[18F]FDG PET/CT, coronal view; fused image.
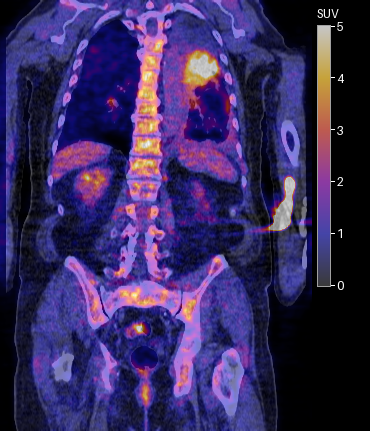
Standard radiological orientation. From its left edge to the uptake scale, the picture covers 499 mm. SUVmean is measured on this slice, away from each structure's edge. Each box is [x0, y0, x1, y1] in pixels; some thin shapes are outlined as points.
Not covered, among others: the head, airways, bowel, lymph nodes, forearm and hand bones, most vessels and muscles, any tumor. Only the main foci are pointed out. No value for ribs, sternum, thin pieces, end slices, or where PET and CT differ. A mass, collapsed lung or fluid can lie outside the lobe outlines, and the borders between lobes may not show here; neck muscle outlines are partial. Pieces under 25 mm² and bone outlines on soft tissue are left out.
The plane lies in the back part of the trunk.
Outlined structures:
Left kidney: [193, 184, 201, 192]
Right kidney: [74, 167, 109, 200]; SUVmean 2.7, above the liver
Liver: [52, 142, 109, 179]; SUVmean 2.3
Left lower lobe: [183, 79, 229, 143]; SUVmean 1.0, below the liver
Right lower lobe: [58, 62, 138, 156]; SUVmean 0.8, well below the liver
Left upper lobe: [212, 71, 223, 80]
Right upper lobe: [80, 22, 137, 81]; SUVmean 1.0, below the liver
Spleen: [178, 146, 237, 181]; SUVmean 2.0, similar to the liver
Aorta: [162, 51, 182, 136]; SUVmean 1.6, below the liver
Left deep back muscles: [154, 0, 171, 10]; SUVmean 1.1
Right deep back muscles: [124, 0, 144, 16]; SUVmean 1.1
Right gluteus maximus: [57, 407, 76, 430] and [35, 326, 47, 363] and [40, 375, 56, 400]
Left gluteus medius: [210, 268, 249, 344]; SUVmean 1.0
Right gluteus medius: [39, 268, 81, 351]; SUVmean 0.9
Left gluteus minimus: outline 205,292 209,292 207,319 217,339 213,342 206,333 205,322 202,318 202,307 200,306
Left iliacus: [183, 270, 204, 288]; SUVmean 1.2
Left psoas: [162, 195, 171, 226]; SUVmean 1.8
Right psoas: [117, 189, 125, 207]
Left hip bone: outline 216,255 222,255 227,265 219,273 213,275 199,296 199,346 190,358 189,389 187,393 175,396 173,392 176,383 176,371 173,360 185,331 185,322 176,318 181,308 182,294 185,290 187,292 199,286 208,273 212,259; SUVmean 2.2
Right ilium: outline 68,255 78,260 87,276 93,281 102,312 107,319 97,327 92,327 89,323 86,298 77,275 65,265 65,259; SUVmean 2.3
Right hip bone: [101, 345, 115, 389]
Sacrum: [100, 281, 180, 316]; SUVmean 2.3
Left femur: [212, 349, 243, 417]; SUVmean 1.2
Right femur: [52, 352, 72, 381]; SUVmean 0.6
Left humerus: [281, 118, 298, 166] and [303, 199, 305, 205]; SUVmean 1.1
Left scapula: outline 211,0 223,0 223,1 221,2 221,6 223,7 225,11 227,11 228,13 230,13 232,17 232,23 234,27 236,28 237,30 239,30 240,28 243,30 243,35 242,36 237,36 236,38 236,37 233,35 233,30 232,29 232,19 230,15 229,14 227,14 226,12 224,12 223,10 221,10 218,4 217,3 215,3 214,1 211,1; SUVmean 1.2
Right scapula: outline 61,0 76,0 81,4 90,4 91,2 95,4 98,2 102,6 105,4 106,6 105,8 89,6 84,10 80,10 73,20 65,24 63,40 61,44 57,44 52,42 51,37 61,36 63,24 69,21 76,12 73,6 62,3; SUVmean 1.6
Vertebrae (parts of 16 levels): [146, 0, 153, 8] and outline 168,4 172,6 171,12 166,12 163,15 163,20 150,16 146,18 145,21 138,21 138,17 147,11 163,13 and [126, 9, 131, 16] and [156, 19, 162, 38] and [138, 22, 145, 33] and [141, 37, 162, 53] and [138, 52, 160, 72] and [139, 71, 158, 87] and [136, 86, 158, 102] and [133, 101, 159, 117] and [133, 118, 160, 136] and [129, 137, 161, 155] and [127, 157, 160, 179] and [127, 180, 159, 200] and [124, 204, 135, 218] and [150, 206, 157, 218] and outline 127,223 130,223 129,235 132,238 136,232 138,232 138,235 135,236 132,254 129,256 129,253 127,252 129,234 124,233 121,235 122,230 126,228 and [144, 225, 164, 250] and [132, 227, 135, 233] and [110, 229, 115, 237] and [144, 244, 168, 261] and [120, 245, 135, 265] and [147, 259, 170, 278] and [103, 262, 129, 276] and [136, 281, 149, 284]; SUVmean 3.3
Right ribs: outline 111,11 117,11 117,14 115,16 112,16 111,18 108,18 107,20 102,21 95,27 96,22 99,21 107,13 110,13 and [123, 21, 131, 29] and [138, 36, 142, 44] and [77, 39, 87, 53] and [73, 60, 80, 68] and [69, 75, 76, 85] and [63, 94, 69, 106] and [58, 114, 64, 126] and [52, 141, 57, 155] and [48, 174, 51, 185] and [58, 204, 62, 213]
Left ribs: outline 177,4 187,4 188,6 193,7 200,13 203,18 196,16 189,10 174,8 and [165, 19, 169, 27] and [213, 30, 221, 44] and [164, 36, 165, 42] and [220, 54, 226, 65] and [224, 73, 230, 83] and [230, 94, 234, 106] and [232, 118, 237, 130] and [236, 142, 240, 156] and [242, 176, 245, 185] and [231, 208, 234, 215]
Increased uptake in or close to the right kidney lies at [84, 176, 89, 179]; peak SUV 4.9 in this picture.
Increased uptake at the level of the abdomen, 23 cm left of the midline covers [268, 178, 294, 229] (peak above SUV 5, the top of the scale). Focal uptake in the chest, left of the midline, next to the left lower lobe, at [184, 51, 218, 85]: peak above SUV 5, the top of the scale.
There is also increased uptake at [135, 326, 142, 331] (peak above SUV 5, the top of the scale), outside the named organs.